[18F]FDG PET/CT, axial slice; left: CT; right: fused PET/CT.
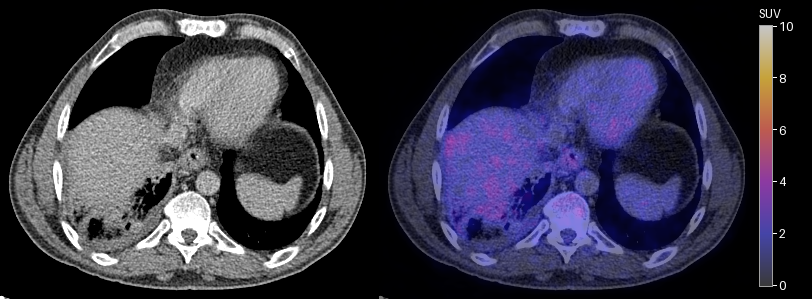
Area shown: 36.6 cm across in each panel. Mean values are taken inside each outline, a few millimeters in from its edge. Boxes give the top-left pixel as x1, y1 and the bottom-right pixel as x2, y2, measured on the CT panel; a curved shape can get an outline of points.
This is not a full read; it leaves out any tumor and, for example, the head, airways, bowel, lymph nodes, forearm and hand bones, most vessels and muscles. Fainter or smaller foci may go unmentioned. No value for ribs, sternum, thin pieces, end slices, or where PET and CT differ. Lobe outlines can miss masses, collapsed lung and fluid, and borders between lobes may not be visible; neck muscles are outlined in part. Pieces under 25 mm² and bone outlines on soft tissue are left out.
Level of the lung bases and upper abdomen.
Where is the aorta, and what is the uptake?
At x1=195 y1=170 x2=220 y2=195; mean SUV 1.3.
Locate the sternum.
At x1=186 y1=21 x2=216 y2=36.
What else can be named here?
Left paraspinal muscles: x1=193 y1=250 x2=249 y2=275; mean SUV 0.8
IVC: x1=164 y1=125 x2=186 y2=146; mean SUV 1.3
Right paraspinal muscles: x1=127 y1=247 x2=180 y2=272; mean SUV 0.8
Left ventricle: x1=235 y1=62 x2=271 y2=115; mean SUV 2.2
Vertebrae (parts of two levels): x1=165 y1=191 x2=211 y2=241 and x1=170 y1=241 x2=203 y2=261; mean SUV 2.2
Lower lobe of the right lung: x1=135 y1=174 x2=170 y2=212 and x1=87 y1=218 x2=102 y2=239
Lower lobe of the left lung: outline 230,150 237,154 232,167 235,195 253,218 262,221 288,218 313,200 320,185 320,198 311,220 291,243 274,250 252,249 235,240 219,220 216,207 221,193 222,174 219,170 224,163 222,154 and x1=309 y1=128 x2=321 y2=170; mean SUV 0.8
Left ribs: x1=286 y1=48 x2=298 y2=69 and x1=316 y1=104 x2=326 y2=138 and x1=324 y1=161 x2=332 y2=189 and x1=309 y1=208 x2=325 y2=234 and outline 212,223 240,246 241,253 225,249 209,232 and x1=264 y1=248 x2=295 y2=267
Middle lobe of the right lung: x1=70 y1=36 x2=181 y2=127; mean SUV 0.6
Upper lobe of the left lung: x1=281 y1=59 x2=317 y2=129; mean SUV 0.5
Heart muscle: x1=205 y1=56 x2=280 y2=141; mean SUV 2.1
Right atrium: x1=167 y1=105 x2=189 y2=124
Liver: x1=68 y1=108 x2=160 y2=204; mean SUV 2.3
Right ribs: x1=92 y1=39 x2=116 y2=66 and x1=58 y1=107 x2=69 y2=140 and x1=53 y1=164 x2=61 y2=200 and outline 164,220 168,222 169,227 154,245 136,248 139,242 148,237 and x1=62 y1=224 x2=80 y2=249 and x1=93 y1=255 x2=117 y2=264
Spleen: x1=238 y1=173 x2=301 y2=218; mean SUV 1.8
Right ventricle: x1=176 y1=54 x2=244 y2=113; mean SUV 1.5